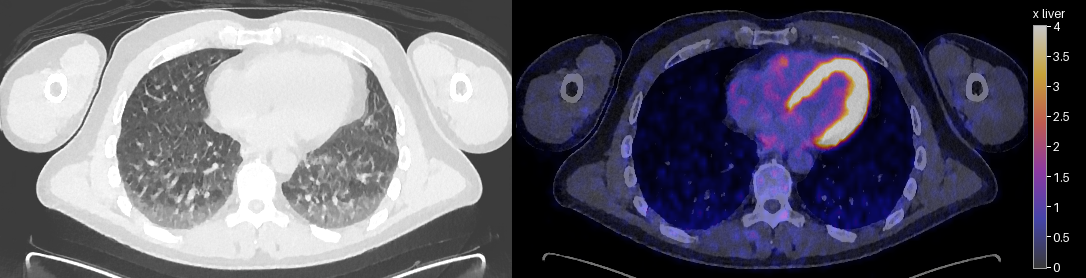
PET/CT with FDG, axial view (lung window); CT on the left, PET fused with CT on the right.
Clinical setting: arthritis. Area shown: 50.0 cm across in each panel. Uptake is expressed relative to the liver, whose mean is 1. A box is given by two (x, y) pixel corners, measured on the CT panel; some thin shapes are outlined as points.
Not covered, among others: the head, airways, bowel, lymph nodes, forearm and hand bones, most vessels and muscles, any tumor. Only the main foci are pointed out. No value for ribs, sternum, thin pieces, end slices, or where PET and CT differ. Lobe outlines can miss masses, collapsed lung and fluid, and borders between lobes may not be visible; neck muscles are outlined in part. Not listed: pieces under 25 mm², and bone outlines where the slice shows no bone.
Chest.
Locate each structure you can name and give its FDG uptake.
Anatomy and uptake:
- Lower lobe of the left lung: (282, 134)-(398, 228)
- Lower lobe of the right lung: (115, 116)-(241, 230)
- Middle lobe of the right lung: (120, 47)-(238, 132)
- Upper lobe of the left lung: outline (370, 70) (380, 80) (392, 105) (398, 149) (364, 136) (333, 135) (342, 125) (364, 115) (370, 92) (367, 82); about 0.3 x liver
- Heart muscle: outline (324, 55) (334, 55) (347, 63) (353, 77) (353, 96) (347, 114) (334, 130) (316, 139) (303, 139) (300, 134) (319, 128) (337, 111) (345, 93) (343, 69) (334, 62) (320, 63) (300, 78) (276, 110) (272, 97) (295, 69); above the display maximum of 4 x liver
- Left atrium: (248, 112)-(296, 145); about 0.9 x liver
- Right atrium: (211, 69)-(268, 130); about 0.8 x liver
- Left ventricle: (277, 63)-(344, 133); about 1.8 x liver
- Right ventricle: (241, 49)-(317, 99); about 1.1 x liver
- Aorta: (272, 150)-(297, 173); about 0.7 x liver
- Left paraspinal muscles: (261, 225)-(313, 251); about 0.4 x liver
- Right paraspinal muscles: (195, 223)-(251, 253); about 0.5 x liver
- Left humerus: (450, 73)-(472, 101); about 0.1 x liver
- Right humerus: (44, 73)-(66, 102); about 0.1 x liver
- Sternum: (237, 29)-(274, 44)
- Vertebra: (230, 162)-(287, 230); about 0.8 x liver
- Right ribs: (149, 49)-(168, 68) and (114, 92)-(125, 123) and (106, 135)-(116, 157) and (109, 166)-(120, 187) and (118, 197)-(131, 216) and (144, 225)-(180, 242)
- Left ribs: (343, 43)-(371, 67) and (395, 106)-(404, 134) and (398, 148)-(410, 170) and (388, 178)-(399, 199) and (366, 209)-(387, 230) and (307, 225)-(339, 240)